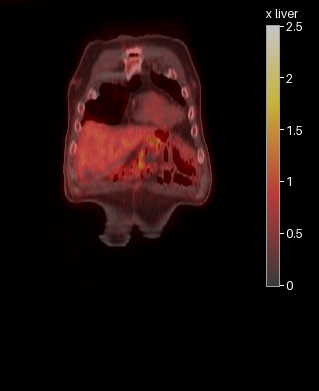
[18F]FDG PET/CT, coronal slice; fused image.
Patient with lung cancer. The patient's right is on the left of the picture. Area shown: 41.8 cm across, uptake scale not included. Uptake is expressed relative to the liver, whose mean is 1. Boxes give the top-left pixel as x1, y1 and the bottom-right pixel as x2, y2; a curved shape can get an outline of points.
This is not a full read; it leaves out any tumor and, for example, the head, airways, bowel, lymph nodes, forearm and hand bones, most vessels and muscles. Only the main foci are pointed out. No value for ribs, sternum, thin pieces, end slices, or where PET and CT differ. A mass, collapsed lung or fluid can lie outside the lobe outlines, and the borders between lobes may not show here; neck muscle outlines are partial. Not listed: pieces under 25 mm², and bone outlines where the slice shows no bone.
The plane lies in the front part of the trunk.
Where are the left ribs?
At x1=169 y1=72 x2=175 y2=77 and x1=181 y1=88 x2=187 y2=96 and x1=188 y1=106 x2=193 y2=118 and x1=191 y1=125 x2=196 y2=137 and x1=197 y1=150 x2=203 y2=162.
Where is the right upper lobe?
At x1=130 y1=78 x2=139 y2=90 and x1=109 y1=88 x2=120 y2=90.
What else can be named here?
Stomach: x1=144 y1=128 x2=181 y2=146; mean uptake 0.7 times the liver's
Gallbladder: x1=84 y1=175 x2=93 y2=180
Right middle lobe: x1=86 y1=88 x2=127 y2=124; mean uptake 0.2 times the liver's
Right ribs: x1=88 y1=91 x2=94 y2=96 and x1=78 y1=103 x2=84 y2=112 and x1=75 y1=122 x2=80 y2=130 and x1=70 y1=141 x2=75 y2=152
Myocardium: x1=171 y1=106 x2=182 y2=121
Left upper lobe: x1=152 y1=75 x2=182 y2=102
Sternum: x1=124 y1=47 x2=142 y2=80
Liver: x1=76 y1=122 x2=154 y2=180; here 0.9 times the whole liver's mean
Right ventricle: x1=135 y1=91 x2=174 y2=127; mean uptake 0.6 times the liver's